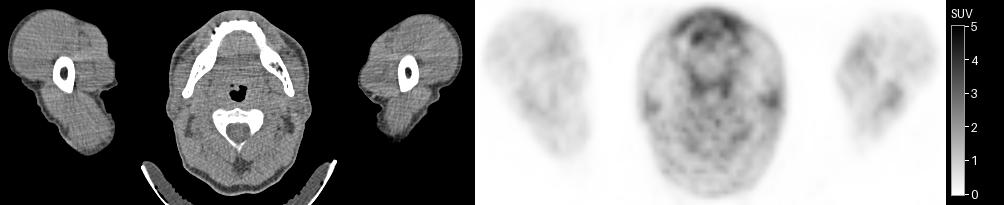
PET/CT with FDG, axial view; left: CT; right: PET, darker meaning more uptake.
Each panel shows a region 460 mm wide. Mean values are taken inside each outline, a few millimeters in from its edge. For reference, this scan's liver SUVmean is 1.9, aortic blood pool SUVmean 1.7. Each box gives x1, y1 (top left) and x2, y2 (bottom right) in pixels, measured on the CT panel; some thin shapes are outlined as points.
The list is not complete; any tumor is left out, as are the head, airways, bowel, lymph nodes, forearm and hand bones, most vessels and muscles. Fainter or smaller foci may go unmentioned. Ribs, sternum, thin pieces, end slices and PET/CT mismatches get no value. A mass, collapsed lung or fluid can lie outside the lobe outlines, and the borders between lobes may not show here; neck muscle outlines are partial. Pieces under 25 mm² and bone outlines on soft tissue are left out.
Level of the upper cervical spine.
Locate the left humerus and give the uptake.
At x1=398 y1=55 x2=418 y2=91; SUVmean 0.7.
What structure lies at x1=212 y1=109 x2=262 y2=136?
Cervical vertebra, SUVmean 1.9.
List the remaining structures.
Right humerus: x1=53 y1=56 x2=74 y2=92; SUVmean 0.7
An area of increased uptake lies at the level of the upper neck, over 4 cm in front of the spine, near the midline, covering x1=202 y1=12 x2=267 y2=44; peak SUV 3.9 in this picture. A focus of increased uptake lies at the level of the upper neck, near the midline, in front of the spine, at x1=216 y1=73 x2=255 y2=97; peak SUV 3.3 in this picture. A focus of increased uptake lies at the level of the upper neck, far left of the midline, at x1=293 y1=96 x2=301 y2=106; peak SUV 3.0 in this picture.